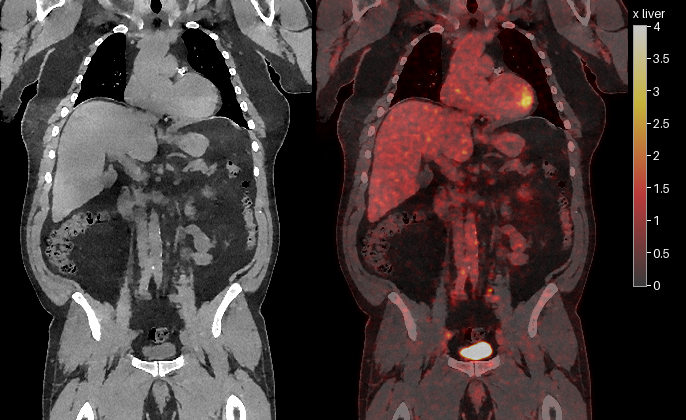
18F-FDG PET/CT, coronal slice; CT on the left, PET fused with CT on the right.
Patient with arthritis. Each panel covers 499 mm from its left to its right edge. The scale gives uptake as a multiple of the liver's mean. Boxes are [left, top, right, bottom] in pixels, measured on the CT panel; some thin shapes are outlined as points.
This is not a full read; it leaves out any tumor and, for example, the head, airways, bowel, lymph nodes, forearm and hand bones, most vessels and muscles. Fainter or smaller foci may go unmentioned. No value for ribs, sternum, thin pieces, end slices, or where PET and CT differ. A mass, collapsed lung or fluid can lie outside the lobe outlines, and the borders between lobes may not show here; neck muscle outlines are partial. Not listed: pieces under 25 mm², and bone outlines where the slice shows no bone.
The plane lies in the middle of the trunk.
[{"structure": "left adrenal", "location": "[175, 179, 179, 183]"}, {"structure": "bladder", "location": "[142, 342, 174, 358]", "uptake": "peak above the display maximum of 4 x liver"}, {"structure": "gallbladder", "location": "[100, 169, 115, 186]", "uptake": "about 0.2 x liver"}, {"structure": "liver", "location": "[51, 100, 156, 220] and [170, 127, 176, 129]", "uptake": "here 1.0 times the whole liver's mean"}, {"structure": "lower lobe of the left lung", "location": "[229, 116, 247, 126]"}, {"structure": "lower lobe of the right lung", "location": "[75, 96, 88, 104] and [115, 97, 120, 99]"}, {"structure": "middle lobe of the right lung", "location": "[77, 71, 125, 98]", "uptake": "about 0.2 x liver"}, {"structure": "upper lobe of the left lung", "location": "outline 188,29 198,29 209,35 216,48 221,52 223,61 228,67 229,80 235,92 235,100 242,110 242,115 218,114 222,108 222,91 207,74 197,70 189,63 188,50 182,38 182,34", "uptake": "about 0.2 x liver"}, {"structure": "upper lobe of the right lung", "location": "[86, 32, 125, 71]", "uptake": "about 0.2 x liver"}, {"structure": "pancreas", "location": "[189, 159, 216, 173] and [133, 187, 141, 200]", "uptake": "about 0.7 x liver"}, {"structure": "stomach with its contents", "location": "[166, 131, 207, 156]", "uptake": "about 0.8 x liver"}, {"structure": "left lobe of the thyroid", "location": "[155, 0, 172, 15]"}, {"structure": "right lobe of the thyroid", "location": "[138, 0, 154, 16]"}, {"structure": "heart muscle", "location": "outline 190,72 201,74 212,82 217,91 217,104 212,113 206,118 191,121 190,123 178,123 169,118 165,113 164,107 173,115 189,117 204,111 211,100 211,94 207,86 203,81 195,78 186,80 178,88 174,88 172,85 177,77", "uptake": "about 1.0 x liver"}, {"structure": "right atrium", "location": "[124, 76, 161, 115]", "uptake": "about 1.0 x liver"}, {"structure": "left ventricle", "location": "[161, 79, 210, 116]", "uptake": "about 1.1 x liver"}, {"structure": "aorta", "location": "[133, 37, 167, 96] and [147, 214, 160, 261]", "uptake": "about 1.0 x liver"}, {"structure": "left common iliac artery", "location": "[154, 261, 162, 284]", "uptake": "about 1.1 x liver"}, {"structure": "left iliac artery", "location": "[169, 294, 180, 301]"}, {"structure": "right iliac artery", "location": "[139, 261, 154, 294]", "uptake": "about 1.1 x liver"}, {"structure": "right external iliac artery", "location": "[130, 330, 135, 335]"}, {"structure": "left external iliac or femoral vein", "location": "[179, 329, 190, 349]", "uptake": "about 0.8 x liver"}, {"structure": "right external iliac or femoral vein", "location": "[122, 332, 134, 350]", "uptake": "about 0.8 x liver"}, {"structure": "IVC", "location": "[136, 216, 148, 264] and [146, 112, 156, 121]", "uptake": "about 1.0 x liver"}, {"structure": "portal or splenic vein", "location": "outline 107,151 123,152 139,167 140,173 133,173 114,156 108,154 and [182, 164, 189, 171]", "uptake": "about 0.8 x liver"}, {"structure": "pulmonary artery", "location": "[159, 55, 175, 74]", "uptake": "about 0.9 x liver"}, {"structure": "left gluteus medius", "location": "[230, 299, 256, 348]", "uptake": "about 0.2 x liver"}, {"structure": "right gluteus medius", "location": "[59, 314, 76, 355]", "uptake": "about 0.2 x liver"}, {"structure": "left gluteus minimus", "location": "[221, 304, 238, 350]", "uptake": "about 0.2 x liver"}, {"structure": "right gluteus minimus", "location": "[76, 306, 88, 341]", "uptake": "about 0.1 x liver"}, {"structure": "left iliopsoas muscle", "location": "[179, 286, 228, 385]", "uptake": "about 0.2 x liver"}, {"structure": "right iliopsoas muscle", "location": "[87, 291, 128, 389]", "uptake": "about 0.2 x liver"}, {"structure": "left iliac bone", "location": "outline 233,284 237,284 240,290 223,310 220,319 220,330 215,336 212,326 216,312 226,292", "uptake": "about 0.6 x liver"}, {"structure": "left pubis", "location": "[159, 356, 181, 375]", "uptake": "about 0.8 x liver"}, {"structure": "right iliac bone", "location": "outline 74,292 79,292 92,310 98,326 98,338 93,336 86,311 73,298", "uptake": "about 0.5 x liver"}, {"structure": "right pubis", "location": "[132, 357, 156, 375]", "uptake": "about 0.6 x liver"}, {"structure": "left clavicle", "location": "[169, 19, 173, 25] and [175, 12, 178, 15]"}, {"structure": "right clavicle", "location": "[131, 16, 142, 28]"}, {"structure": "left femur", "location": "[225, 395, 245, 419]", "uptake": "about 0.2 x liver"}, {"structure": "right femur", "location": "[76, 401, 92, 419]", "uptake": "about 0.1 x liver"}, {"structure": "left humerus", "location": "[252, 0, 274, 26]", "uptake": "about 0.3 x liver"}, {"structure": "right humerus", "location": "[35, 0, 64, 21]", "uptake": "about 0.3 x liver"}, {"structure": "right ribs", "location": "[113, 24, 126, 33] and [94, 39, 101, 44] and [84, 57, 90, 64] and [76, 75, 81, 81] and [71, 94, 76, 100] and [61, 107, 67, 116] and [52, 126, 57, 135] and [49, 150, 53, 158] and [45, 172, 50, 181]"}, {"structure": "left ribs", "location": "[185, 21, 198, 26] and [210, 34, 217, 38] and [222, 51, 228, 58] and [229, 69, 234, 74] and [235, 86, 240, 93] and [240, 101, 246, 110] and [247, 120, 253, 129] and [252, 141, 257, 150] and [254, 167, 258, 174]"}]